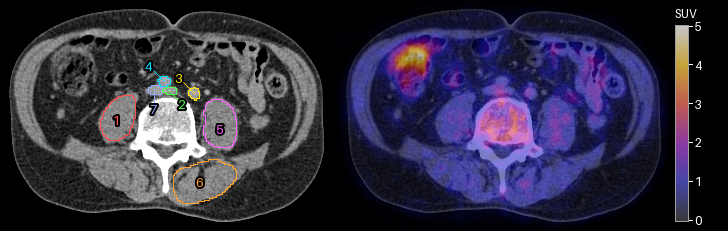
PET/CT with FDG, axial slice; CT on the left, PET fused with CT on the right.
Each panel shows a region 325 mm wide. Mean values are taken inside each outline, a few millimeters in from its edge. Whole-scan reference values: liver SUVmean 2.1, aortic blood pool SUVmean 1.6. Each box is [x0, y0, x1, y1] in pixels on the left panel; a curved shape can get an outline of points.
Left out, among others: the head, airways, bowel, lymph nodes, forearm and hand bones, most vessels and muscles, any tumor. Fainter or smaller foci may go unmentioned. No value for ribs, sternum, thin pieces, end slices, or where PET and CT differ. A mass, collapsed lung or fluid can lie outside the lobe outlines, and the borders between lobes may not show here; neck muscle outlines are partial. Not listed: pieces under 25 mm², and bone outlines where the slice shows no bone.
The slice passes through the abdomen.
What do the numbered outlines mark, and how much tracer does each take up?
1: right psoas, SUVmean 1.1
2: left common iliac vein
3: left common iliac artery
4: right common iliac artery
5: left psoas, SUVmean 1.3
6: left deep back muscles, SUVmean 1.0
7: right common iliac vein
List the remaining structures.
Right deep back muscles: [91, 155, 159, 198]; SUVmean 0.9
Vertebra: [130, 99, 205, 192]; SUVmean 2.2
There is also increased uptake at [66, 50, 87, 62] (peak SUV 4.9 in this picture), outside the named organs.